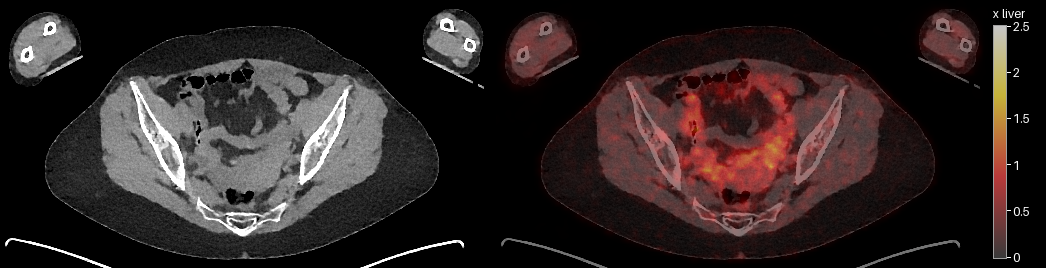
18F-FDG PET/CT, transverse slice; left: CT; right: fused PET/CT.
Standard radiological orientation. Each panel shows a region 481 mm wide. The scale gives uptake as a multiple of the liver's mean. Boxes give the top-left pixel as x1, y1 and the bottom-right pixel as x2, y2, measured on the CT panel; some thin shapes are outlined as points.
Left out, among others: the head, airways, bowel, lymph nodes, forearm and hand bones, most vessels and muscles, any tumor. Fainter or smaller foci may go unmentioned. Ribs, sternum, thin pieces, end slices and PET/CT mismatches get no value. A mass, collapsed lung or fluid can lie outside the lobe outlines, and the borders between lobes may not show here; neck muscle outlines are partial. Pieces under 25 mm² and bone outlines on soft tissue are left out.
Pelvis.
[{"structure": "left external iliac vein", "location": "x1=289 y1=122 x2=299 y2=134"}, {"structure": "right external iliac vein", "location": "x1=184 y1=124 x2=193 y2=134"}, {"structure": "left gluteus maximus", "location": "outline 371,156 376,159 376,166 370,174 329,195 297,220 290,223 283,220 284,210 292,202 307,195 326,179", "uptake": "mean uptake 0.3 times the liver's"}, {"structure": "right gluteus maximus", "location": "outline 106,156 190,201 202,216 203,223 194,223 165,204 115,180 104,166", "uptake": "mean uptake 0.2 times the liver's"}, {"structure": "left gluteus medius", "location": "outline 368,93 377,99 382,110 376,144 350,166 325,174 329,162 360,120 361,104", "uptake": "mean uptake 0.2 times the liver's"}, {"structure": "right gluteus medius", "location": "outline 111,98 119,101 120,117 126,130 165,177 146,174 106,149 103,143 103,107", "uptake": "mean uptake 0.3 times the liver's"}, {"structure": "left gluteus minimus", "location": "outline 355,91 364,93 356,123 344,143 331,152 332,144 345,121 349,98", "uptake": "mean uptake 0.2 times the liver's"}, {"structure": "right gluteus minimus", "location": "outline 126,90 130,93 137,121 153,148 153,154 147,154 141,147 124,120 120,99 121,93", "uptake": "mean uptake 0.2 times the liver's"}, {"structure": "left iliopsoas", "location": "x1=291 y1=81 x2=345 y2=132", "uptake": "mean uptake 0.3 times the liver's"}, {"structure": "right iliopsoas", "location": "x1=141 y1=85 x2=191 y2=135", "uptake": "mean uptake 0.3 times the liver's"}, {"structure": "left ilium", "location": "outline 345,89 349,91 340,131 320,168 311,179 301,183 302,150 308,138 335,108", "uptake": "mean uptake 0.4 times the liver's"}, {"structure": "right ilium", "location": "outline 130,80 134,81 157,122 177,144 183,163 183,189 164,171 141,128", "uptake": "mean uptake 0.3 times the liver's"}, {"structure": "sacrum", "location": "outline 198,201 222,215 263,215 281,204 284,204 284,209 278,222 267,220 249,234 239,235 217,220 204,218 196,206", "uptake": "mean uptake 0.2 times the liver's"}]